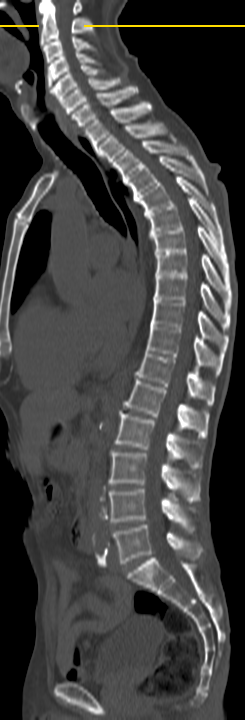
The yellow line on this side view shows where the following axial slice lies.
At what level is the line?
The line runs through the body of C2.
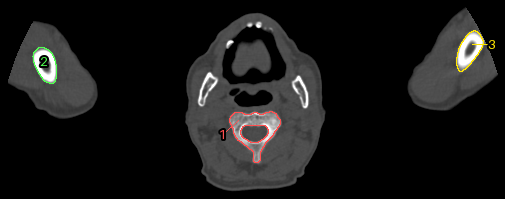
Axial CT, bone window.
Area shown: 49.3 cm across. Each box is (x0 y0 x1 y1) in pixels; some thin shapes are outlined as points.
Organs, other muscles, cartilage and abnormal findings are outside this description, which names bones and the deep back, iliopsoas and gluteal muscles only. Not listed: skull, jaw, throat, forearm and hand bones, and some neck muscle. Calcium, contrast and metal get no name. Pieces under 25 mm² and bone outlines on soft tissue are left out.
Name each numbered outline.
1: C2 vertebra
2: right humerus
3: left humerus